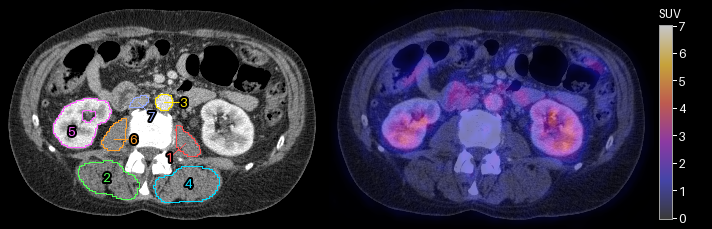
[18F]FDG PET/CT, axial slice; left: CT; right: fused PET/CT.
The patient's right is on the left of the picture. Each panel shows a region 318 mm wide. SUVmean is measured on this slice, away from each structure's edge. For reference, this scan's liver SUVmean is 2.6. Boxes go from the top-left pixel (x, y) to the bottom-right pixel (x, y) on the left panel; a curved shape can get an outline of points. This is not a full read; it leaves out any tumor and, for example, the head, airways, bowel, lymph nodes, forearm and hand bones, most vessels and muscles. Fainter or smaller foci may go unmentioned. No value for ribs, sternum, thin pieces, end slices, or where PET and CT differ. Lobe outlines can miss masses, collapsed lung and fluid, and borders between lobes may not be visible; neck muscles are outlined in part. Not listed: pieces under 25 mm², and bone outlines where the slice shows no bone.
Abdomen.
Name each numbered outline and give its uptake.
1: left psoas, SUVmean 0.8
2: right deep back muscles, SUVmean 0.6
3: aorta, SUVmean 2.2, below the liver
4: left deep back muscles, SUVmean 0.7
5: right kidney, SUVmean 2.4, similar to the liver
6: right psoas, SUVmean 0.8
7: inferior vena cava
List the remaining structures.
Left kidney: (201, 100) to (252, 154); SUVmean 2.9, similar to the liver
Vertebrae (parts of two levels): (130, 110) to (171, 148) and (126, 150) to (141, 171) and (156, 152) to (171, 173) and (132, 160) to (143, 172) and (153, 163) to (163, 173) and (140, 183) to (148, 194)
Right rib: (33, 115) to (37, 124)
Left ribs: (277, 135) to (283, 147) and (246, 163) to (252, 168)